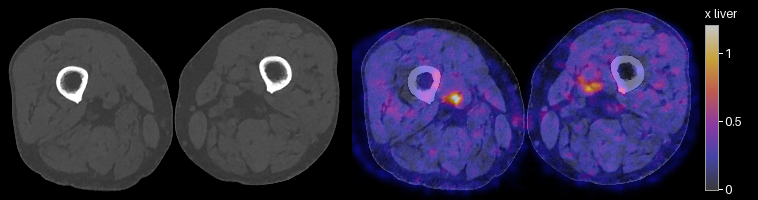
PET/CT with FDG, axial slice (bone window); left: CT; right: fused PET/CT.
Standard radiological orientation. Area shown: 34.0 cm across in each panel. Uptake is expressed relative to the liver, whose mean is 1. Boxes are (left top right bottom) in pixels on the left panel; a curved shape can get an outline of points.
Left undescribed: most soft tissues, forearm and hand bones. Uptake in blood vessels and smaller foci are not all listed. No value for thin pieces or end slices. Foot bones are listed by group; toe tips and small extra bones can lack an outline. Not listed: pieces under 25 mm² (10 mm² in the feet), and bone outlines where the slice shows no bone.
The slice passes through the thighs.
Structures:
Left femur: (258 54 293 92); about 0.1 x liver
Right femur: (56 64 88 102); about 0.3 x liver
There is a focus of increased uptake in the right thigh (peak above the display maximum of 1.2 x liver), at (96 93 108 103). A blood vessel, other physiologic uptake, inflammation or a lesion can look like this.